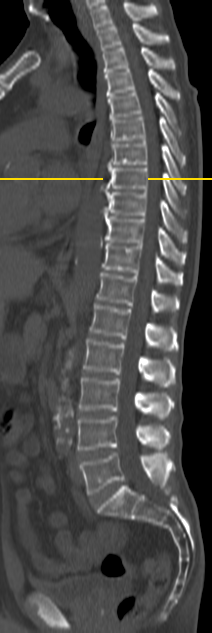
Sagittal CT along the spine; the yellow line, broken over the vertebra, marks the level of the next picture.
The slice is at T8.
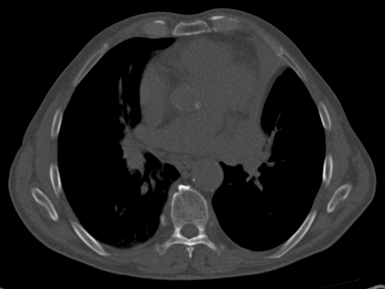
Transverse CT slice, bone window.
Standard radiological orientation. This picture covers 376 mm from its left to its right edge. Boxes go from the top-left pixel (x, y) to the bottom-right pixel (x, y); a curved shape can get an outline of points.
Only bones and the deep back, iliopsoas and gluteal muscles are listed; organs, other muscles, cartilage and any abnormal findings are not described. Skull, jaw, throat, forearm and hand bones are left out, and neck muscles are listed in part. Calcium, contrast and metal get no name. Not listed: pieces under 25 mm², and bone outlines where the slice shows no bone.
Part of T7: (187, 247) to (193, 256). T8 vertebra at (156, 184) to (221, 254). The left 5th rib is at (278, 49) to (306, 79). Left 6th rib at (319, 103) to (330, 129). The left 7th rib is at (322, 155) to (332, 186). The left 8th rib is at outline (313, 212) (315, 212) (314, 219) (303, 236) (289, 250) (278, 257) (265, 257) (280, 251) (281, 247) (298, 231) (308, 215). Right 5th rib at (73, 50) to (103, 85). Right 6th rib at (51, 110) to (61, 137). Right 7th rib: (50, 164) to (61, 197). Right 8th rib at outline (73, 223) (78, 224) (109, 254) (101, 254) (93, 250) (76, 233) and (161, 216) to (167, 226). The sternum is at (172, 21) to (209, 35). Left scapula at (326, 184) to (351, 212). Right scapula: outline (35, 187) (51, 202) (57, 214) (57, 220) (54, 220) (46, 208) (33, 197) (31, 189). Left deep back muscles at (194, 247) to (235, 268). Right deep back muscles: (144, 246) to (186, 268).